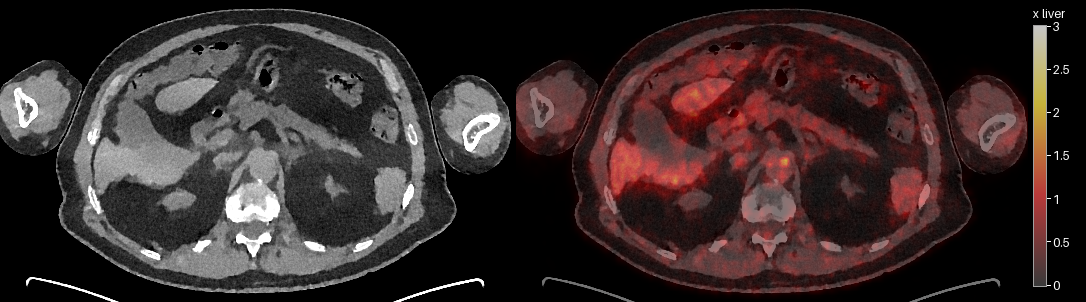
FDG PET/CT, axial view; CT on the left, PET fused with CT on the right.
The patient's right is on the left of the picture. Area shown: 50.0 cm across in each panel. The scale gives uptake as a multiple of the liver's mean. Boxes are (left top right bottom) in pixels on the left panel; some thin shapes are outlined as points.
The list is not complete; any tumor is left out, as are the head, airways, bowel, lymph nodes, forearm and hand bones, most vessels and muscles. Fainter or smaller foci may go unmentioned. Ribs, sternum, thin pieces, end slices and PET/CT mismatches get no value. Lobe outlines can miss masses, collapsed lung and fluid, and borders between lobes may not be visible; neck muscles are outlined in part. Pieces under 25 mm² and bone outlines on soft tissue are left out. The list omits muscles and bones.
Abdominal level.
The left adrenal gland is at (284 146 304 165). The right adrenal gland is at (212 166 220 170). The gallbladder is at (118 106 175 161), mean uptake 0.2 times the liver's. Left kidney at (322 174 340 196). The right kidney is at (156 188 195 213). Liver, (93 140 182 190) and (156 77 214 110), mean uptake on this slice 1.0 times the whole liver's mean. The pancreas is at outline 255,99 273,106 286,106 293,113 323,126 330,136 354,146 357,155 337,147 322,147 305,138 292,125 278,124 272,118 262,116 251,124 239,124 239,114, mean uptake 0.6 times the liver's. The spleen is at (376 168 404 211), mean uptake 0.7 times the liver's. The stomach is at (215 91 251 118) and (256 59 275 89). The aorta is at (249 149 277 179), mean uptake 0.8 times the liver's. Inferior vena cava at (213 151 240 165). Portal and splenic vein at (210 128 234 145) and (279 126 298 141).